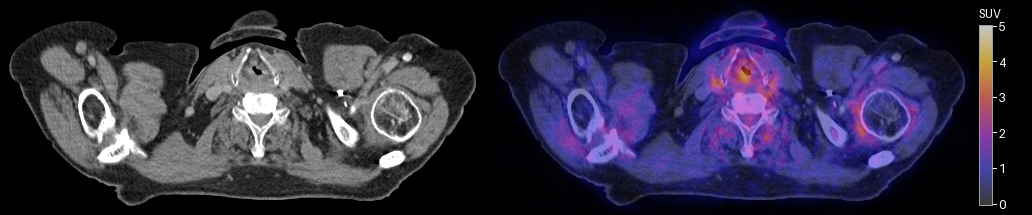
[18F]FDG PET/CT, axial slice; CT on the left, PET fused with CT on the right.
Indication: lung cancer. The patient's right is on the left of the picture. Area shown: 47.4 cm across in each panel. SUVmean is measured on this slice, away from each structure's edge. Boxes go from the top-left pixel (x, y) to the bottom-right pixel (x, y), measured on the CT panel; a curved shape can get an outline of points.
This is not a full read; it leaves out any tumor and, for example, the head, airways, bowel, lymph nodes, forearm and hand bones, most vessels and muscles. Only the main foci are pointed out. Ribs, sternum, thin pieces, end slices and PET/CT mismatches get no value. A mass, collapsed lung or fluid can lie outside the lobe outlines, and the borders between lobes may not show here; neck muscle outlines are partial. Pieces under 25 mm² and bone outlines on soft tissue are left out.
Middle of the neck.
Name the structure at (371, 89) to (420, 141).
Left humerus, SUVmean about 0.8.
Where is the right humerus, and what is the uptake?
At (78, 88) to (117, 142); SUVmean about 0.8.
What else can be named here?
Right deep back muscles (part): (226, 135) to (244, 153)
Cervical vertebrae (parts of two levels): (246, 94) to (271, 106) and outline (243, 98) (258, 107) (267, 107) (276, 98) (275, 111) (288, 109) (284, 123) (272, 123) (265, 131) (260, 141) (264, 146) (262, 156) (252, 153) (254, 132) (248, 123) (235, 119) (232, 109) (237, 107) (244, 111) (258, 127) (265, 126) (274, 112) (251, 113) (243, 105); SUVmean about 1.6
Left deep back muscles (part): (268, 129) to (293, 157); SUVmean about 1.6
Left scapula: (380, 151) to (403, 167) and (351, 106) to (354, 113); SUVmean about 1.2
Right clavicle: (129, 140) to (143, 154)
Left clavicle: (328, 108) to (359, 146); SUVmean about 1.2
Right scapula: (98, 129) to (130, 161); SUVmean about 1.4
Focal uptake in the middle of the neck, near the midline, in front of the spine, at (252, 72) to (257, 79): peak SUV 3.7 in this picture.